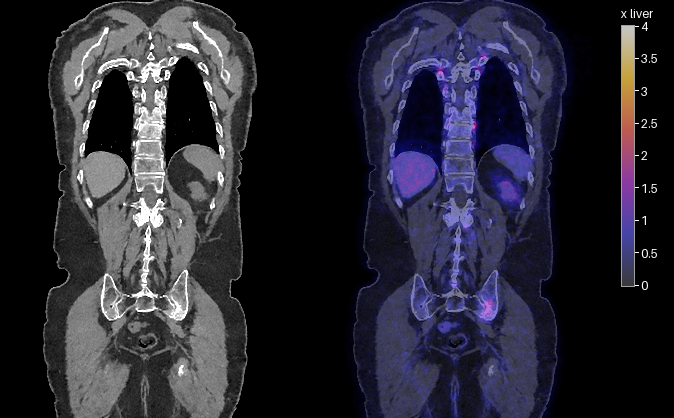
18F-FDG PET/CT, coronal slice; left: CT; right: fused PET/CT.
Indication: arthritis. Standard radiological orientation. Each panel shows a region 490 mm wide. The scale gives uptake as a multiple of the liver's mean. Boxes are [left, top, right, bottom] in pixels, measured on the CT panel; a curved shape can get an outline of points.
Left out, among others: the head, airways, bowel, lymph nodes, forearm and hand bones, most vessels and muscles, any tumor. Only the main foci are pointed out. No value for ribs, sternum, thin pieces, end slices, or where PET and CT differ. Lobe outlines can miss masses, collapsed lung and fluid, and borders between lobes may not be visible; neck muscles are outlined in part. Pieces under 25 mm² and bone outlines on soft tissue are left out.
The plane lies in the back part of the trunk.
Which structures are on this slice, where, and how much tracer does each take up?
Structures:
- Left kidney: [190, 181, 204, 197]
- Liver: [84, 151, 124, 195]; here 1.0 times the whole liver's mean
- Lower lobe of the left lung: [166, 58, 217, 162]; about 0.2 x liver
- Lower lobe of the right lung: [85, 70, 132, 168]; about 0.2 x liver
- Spleen: [184, 145, 217, 179]; about 0.8 x liver
- Left paraspinal muscles: [149, 214, 193, 291] and [154, 33, 171, 59]; about 0.3 x liver
- Right paraspinal muscles: [100, 208, 144, 292] and [126, 34, 147, 64]; about 0.3 x liver
- Left gluteus maximus: [173, 283, 223, 417]; about 0.3 x liver
- Right gluteus maximus: [67, 279, 124, 417]; about 0.3 x liver
- Left iliac bone: [170, 269, 187, 319]; about 0.8 x liver
- Left ischium: [178, 364, 183, 376]
- Right iliac bone: [100, 273, 118, 318]; about 0.5 x liver
- Sacrum: [115, 284, 174, 317]; about 0.4 x liver
- Left scapula: outline 194,21 197,21 197,23 199,26 199,28 200,29 201,29 201,30 203,33 204,33 207,36 209,36 209,37 212,40 215,41 215,43 216,44 217,47 219,49 219,50 220,51 220,53 221,54 221,57 222,58 222,65 223,66 223,68 224,69 227,70 227,73 228,74 229,74 229,78 228,78 227,79 227,80 225,80 222,77 221,77 221,66 222,65 221,64 222,63 222,60 221,59 221,56 218,53 218,50 216,48 216,46 215,45 214,45 214,44 213,43 210,43 209,42 209,40 208,39 205,38 202,34 202,33 201,32 199,32 199,31 196,28 195,28 194,27
- Right scapula: outline 105,28 106,32 99,43 90,49 86,57 83,59 82,78 78,87 76,87 75,79 76,76 81,73 83,56 90,46 97,43
- Vertebrae (parts of 15 levels): [150, 44, 152, 48] and [147, 51, 154, 58] and [140, 58, 168, 73] and [129, 59, 138, 67] and [135, 73, 147, 82] and [151, 73, 162, 80] and [140, 88, 144, 100] and [155, 89, 161, 103] and [139, 106, 161, 120] and [137, 123, 161, 137] and [134, 139, 162, 154] and [134, 156, 164, 173] and [135, 175, 163, 192] and [132, 196, 164, 226] and [133, 213, 138, 224] and [158, 213, 162, 224] and [178, 219, 180, 224] and [145, 225, 150, 239] and [143, 240, 149, 254] and [142, 258, 150, 269] and [140, 273, 146, 281]; about 0.6 x liver
- Right ribs: [98, 59, 128, 73] and [126, 71, 134, 79] and [92, 80, 101, 90] and [133, 86, 138, 97] and [88, 100, 94, 112] and [134, 103, 139, 113] and [82, 120, 89, 133] and [134, 120, 137, 129] and [79, 144, 85, 155] and [78, 170, 81, 180] and [86, 198, 91, 207]
- Left ribs: [178, 44, 197, 53] and [168, 56, 177, 65] and [198, 63, 207, 74] and [164, 70, 169, 79] and [203, 81, 211, 94] and [160, 86, 165, 99] and [209, 101, 216, 114] and [161, 101, 165, 113] and [215, 123, 221, 135] and [219, 145, 223, 158] and [218, 171, 223, 184] and [210, 198, 213, 208]
A focus of increased uptake lies in the chest, left of the midline, next to the lower lobe of the left lung and the spine, at [162, 121, 166, 129]; up to 2.1 x liver. A focus of increased uptake lies in the chest, right of the midline, next to a right rib and the spine, at [127, 69, 131, 70]; up to 1.8 x liver. A focus of increased uptake lies in the chest, left of the midline, next to a left rib and the left paraspinal muscles, at [170, 55, 174, 57]; up to 1.5 x liver.